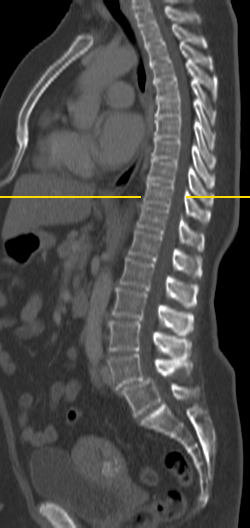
The yellow line on this side view shows where the following axial slice lies.
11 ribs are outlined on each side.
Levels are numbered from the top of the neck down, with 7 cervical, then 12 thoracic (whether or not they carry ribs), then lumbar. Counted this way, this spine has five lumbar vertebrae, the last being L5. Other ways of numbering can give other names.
The line crosses the T10 vertebral body.
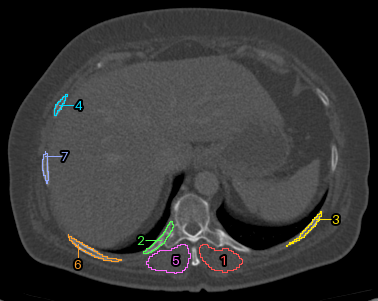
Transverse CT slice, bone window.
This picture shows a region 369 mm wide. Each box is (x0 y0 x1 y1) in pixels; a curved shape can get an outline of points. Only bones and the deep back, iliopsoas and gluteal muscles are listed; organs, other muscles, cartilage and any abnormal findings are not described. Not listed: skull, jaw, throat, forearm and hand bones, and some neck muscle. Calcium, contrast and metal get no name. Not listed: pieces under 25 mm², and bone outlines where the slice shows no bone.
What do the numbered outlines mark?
1: left paraspinal muscles
2: right rib 10
3: left rib 9
4: right rib 7
5: right paraspinal muscles
6: right rib 9
7: right rib 8
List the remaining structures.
Part of T9: (192 247 199 264)
T10: (166 193 222 248)
Left rib 7: (317 88 328 104)
Left rib 8: (332 145 338 169)
Left rib 10: (213 227 250 252)